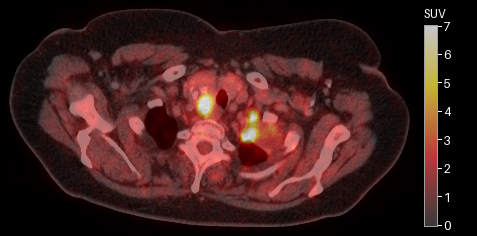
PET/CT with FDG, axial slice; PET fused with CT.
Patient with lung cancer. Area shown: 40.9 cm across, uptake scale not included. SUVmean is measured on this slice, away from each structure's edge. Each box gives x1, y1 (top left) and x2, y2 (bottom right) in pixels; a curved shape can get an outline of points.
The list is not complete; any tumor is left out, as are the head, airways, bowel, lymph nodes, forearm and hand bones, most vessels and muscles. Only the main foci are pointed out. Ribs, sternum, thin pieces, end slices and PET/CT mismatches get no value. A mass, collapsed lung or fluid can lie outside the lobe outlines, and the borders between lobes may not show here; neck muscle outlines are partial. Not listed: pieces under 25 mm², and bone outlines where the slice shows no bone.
Lower neck and top of the chest.
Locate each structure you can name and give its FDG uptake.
Upper lobe of the left lung at x1=241 y1=143 x2=263 y2=164. The upper lobe of the right lung is at x1=146 y1=108 x2=176 y2=145. The left lobe of the thyroid is at x1=218 y1=76 x2=241 y2=99, mean SUV 2.2. The right lobe of the thyroid is at x1=197 y1=75 x2=217 y2=96. Left paraspinal muscles, x1=204 y1=163 x2=233 y2=190, mean SUV 1.6. The right paraspinal muscles are at x1=166 y1=154 x2=194 y2=185, mean SUV 1.1. Left clavicle: x1=246 y1=72 x2=266 y2=88. Right clavicle: x1=164 y1=65 x2=185 y2=80. Left scapula outline 340,125 349,136 333,149 330,162 319,177 321,191 310,196 314,182 302,179 286,182 272,195 285,181 300,178 313,168 327,136: mean SUV 1.8. Right scapula, outline 79,94 92,97 96,112 114,127 105,135 125,154 140,177 113,146 96,134 86,150 91,167 82,162 77,136 86,124 81,116 70,110 71,100, mean SUV 2.0. Vertebrae (parts of two levels), x1=192 y1=119 x2=224 y2=138 and outline 192,136 215,139 229,156 229,160 215,161 201,171 195,192 192,190 195,165 178,146, mean SUV 2.3. The right ribs are at x1=147 y1=100 x2=162 y2=107 and x1=129 y1=117 x2=143 y2=133 and x1=179 y1=129 x2=190 y2=138. Left ribs: x1=263 y1=112 x2=276 y2=121 and x1=284 y1=132 x2=297 y2=151 and x1=222 y1=137 x2=232 y2=149 and x1=241 y1=166 x2=277 y2=178.
Focal uptake in the lower neck or upper chest, left of the midline, next to the upper lobe of the left lung and a left rib, at x1=240 y1=108 x2=276 y2=143: peak above the display maximum of SUV 7. A focus of increased uptake lies in the lower neck or upper chest, near the midline, next to the spine and the right lobe of the thyroid, at x1=195 y1=90 x2=215 y2=118; peak above the display maximum of SUV 7.